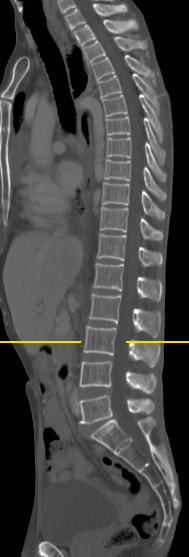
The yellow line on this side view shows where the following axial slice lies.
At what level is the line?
The line runs through the body of L3.
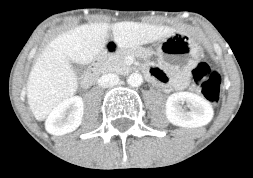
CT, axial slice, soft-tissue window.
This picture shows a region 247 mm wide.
Body composition at L3:
Subcutaneous fat: 7 cm²
Skeletal muscle: 98 cm², mean density 46 HU
Visceral fat: 4 cm²